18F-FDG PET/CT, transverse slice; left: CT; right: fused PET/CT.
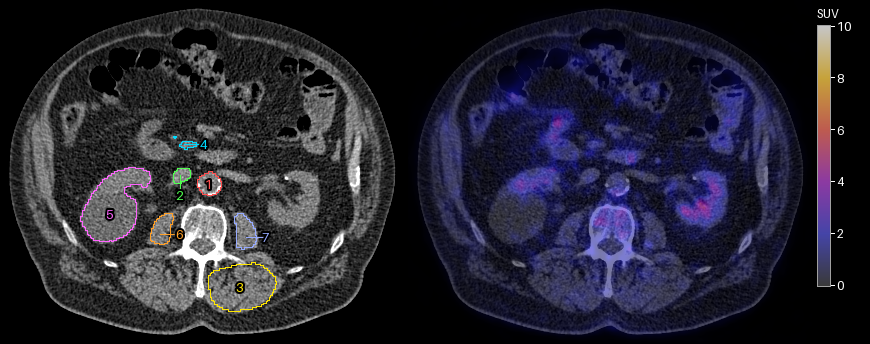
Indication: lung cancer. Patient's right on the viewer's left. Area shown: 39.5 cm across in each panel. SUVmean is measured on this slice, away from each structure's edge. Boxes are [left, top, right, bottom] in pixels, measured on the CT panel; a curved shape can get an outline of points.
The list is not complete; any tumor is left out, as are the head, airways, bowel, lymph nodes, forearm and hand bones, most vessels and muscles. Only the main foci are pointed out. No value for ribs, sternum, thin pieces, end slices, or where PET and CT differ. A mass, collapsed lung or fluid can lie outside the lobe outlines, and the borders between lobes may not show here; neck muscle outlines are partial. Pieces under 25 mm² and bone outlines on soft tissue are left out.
Abdomen.
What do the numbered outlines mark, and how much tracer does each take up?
1: aorta, mean SUV 1.5
2: IVC
3: left paraspinal muscles, mean SUV 0.8
4: pancreas
5: right kidney
6: right psoas muscle, mean SUV 1.0
7: left psoas muscle, mean SUV 1.0
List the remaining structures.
Left kidney: [268, 170, 320, 227]; mean SUV 2.6
Right paraspinal muscles: [125, 262, 195, 309]; mean SUV 0.8
Vertebra: outline 196,205 218,208 223,213 226,234 221,246 228,255 241,261 229,257 205,261 201,279 204,294 201,297 196,295 199,262 192,257 185,258 183,254 173,254 184,246 181,224 185,211; mean SUV 2.2
Right ribs: [62, 219, 75, 241] and [104, 261, 115, 266]
Left ribs: [350, 167, 358, 190] and [331, 230, 343, 252] and [288, 267, 301, 272]
On PET there is increased uptake at [291, 203, 297, 209], in or next to the left kidney (SUV up to 4.6 here).